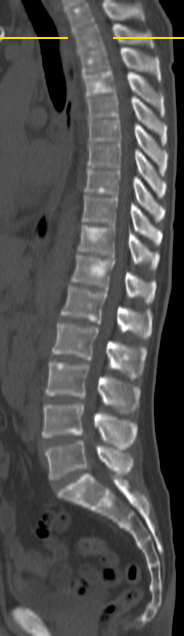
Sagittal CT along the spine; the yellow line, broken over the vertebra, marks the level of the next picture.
The line runs through the body of T3.
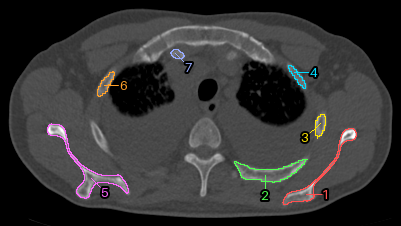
CT, axial slice, bone window.
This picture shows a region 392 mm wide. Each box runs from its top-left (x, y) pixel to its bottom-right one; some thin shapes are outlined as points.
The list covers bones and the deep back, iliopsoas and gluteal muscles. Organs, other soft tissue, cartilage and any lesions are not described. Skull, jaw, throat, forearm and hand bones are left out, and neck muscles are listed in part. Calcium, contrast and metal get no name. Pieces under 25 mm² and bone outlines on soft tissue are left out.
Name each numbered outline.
1: left scapula
2: left rib 4
3: left rib 3
4: left rib 2
5: right scapula
6: right rib 2
7: right clavicle
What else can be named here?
T3: (189, 118) to (220, 147) and outline (186, 154) (194, 154) (202, 161) (215, 154) (223, 157) (223, 160) (208, 171) (203, 196) (199, 195) (199, 171) (184, 160)
Left rib 1: (246, 34) to (274, 64)
Right rib 1: (135, 36) to (160, 61)
Right rib 3: (91, 122) to (111, 155)
Sternum: (171, 25) to (236, 46)
Left clavicle: (226, 50) to (236, 59)
Left paraspinal muscles: (209, 166) to (239, 193)
Right paraspinal muscles: (166, 165) to (199, 193)